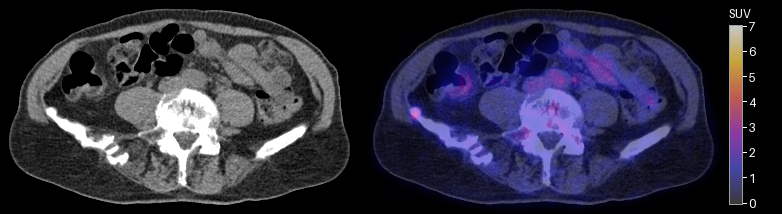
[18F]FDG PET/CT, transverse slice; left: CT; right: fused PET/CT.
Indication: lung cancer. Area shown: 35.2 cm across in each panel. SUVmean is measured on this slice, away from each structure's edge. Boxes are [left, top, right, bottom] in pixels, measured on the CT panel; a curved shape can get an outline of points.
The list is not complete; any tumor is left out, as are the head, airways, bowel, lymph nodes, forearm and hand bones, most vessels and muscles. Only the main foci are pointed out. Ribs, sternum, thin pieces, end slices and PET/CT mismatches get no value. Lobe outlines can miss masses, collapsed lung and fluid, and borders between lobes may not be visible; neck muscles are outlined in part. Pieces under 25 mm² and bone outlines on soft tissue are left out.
Lower abdomen, at the iliac crests.
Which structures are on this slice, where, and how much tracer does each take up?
[{"structure": "right common iliac artery", "location": "[182, 69, 195, 79]"}, {"structure": "left deep back muscles", "location": "[191, 157, 249, 191]", "uptake": "SUVmean about 0.8"}, {"structure": "right deep back muscles", "location": "[130, 151, 176, 190]", "uptake": "SUVmean about 0.8"}, {"structure": "left psoas", "location": "[217, 89, 252, 127]", "uptake": "SUVmean about 0.9"}, {"structure": "right psoas", "location": "[114, 86, 156, 125]", "uptake": "SUVmean about 1.0"}, {"structure": "left ilium", "location": "outline 299,125 306,126 301,136 264,158 256,158 256,152 264,143", "uptake": "SUVmean about 1.1"}, {"structure": "right ilium", "location": "outline 44,105 55,109 59,117 86,126 89,129 86,136 92,137 94,142 104,135 113,137 118,146 116,151 119,154 126,152 126,162 123,165 110,164 101,148 84,147 70,131 48,116"}, {"structure": "vertebrae (parts of two levels)", "location": "[181, 89, 216, 113] and outline 164,103 167,103 170,114 176,117 187,111 194,117 209,118 209,127 215,131 220,145 214,153 214,148 207,144 193,147 201,136 198,131 176,130 170,134 182,151 190,149 184,163 184,184 179,182 179,159 173,145 150,142 137,134 156,127 and [161, 145, 173, 153] and [201, 145, 213, 153]", "uptake": "SUVmean about 1.8"}]